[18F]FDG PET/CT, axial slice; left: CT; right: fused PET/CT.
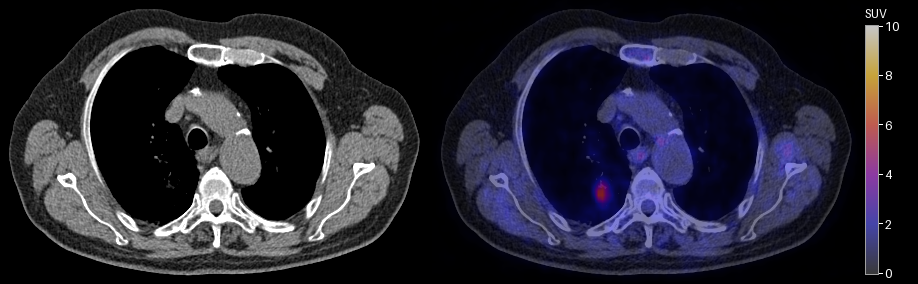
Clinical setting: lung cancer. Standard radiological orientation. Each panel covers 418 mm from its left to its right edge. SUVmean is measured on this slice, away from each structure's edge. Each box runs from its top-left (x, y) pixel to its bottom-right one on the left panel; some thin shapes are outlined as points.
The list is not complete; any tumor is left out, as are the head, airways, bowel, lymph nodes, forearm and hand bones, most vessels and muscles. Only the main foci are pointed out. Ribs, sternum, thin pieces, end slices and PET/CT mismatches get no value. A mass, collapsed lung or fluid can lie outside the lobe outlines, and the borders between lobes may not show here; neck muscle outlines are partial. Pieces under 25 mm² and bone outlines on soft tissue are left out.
Chest.
| Structure | Location | Uptake |
|---|---|---|
| left upper lobe | (219, 64) to (324, 218) | SUVmean 0.5 |
| right upper lobe | (91, 47) to (198, 221) | SUVmean 0.5 |
| aorta | (196, 95) to (259, 183) | SUVmean 1.5 |
| left deep back muscles | (222, 226) to (256, 246) | SUVmean 1.3 |
| right deep back muscles | (179, 224) to (210, 246) | SUVmean 1.0 |
| left scapula | outline (355, 163) (372, 163) (374, 166) (355, 180) (347, 202) (325, 220) (321, 227) (323, 236) (312, 238) (322, 220) (345, 201) (354, 178) | - |
| right scapula | outline (68, 173) (75, 177) (76, 187) (87, 207) (100, 220) (118, 232) (125, 240) (124, 242) (118, 243) (114, 231) (89, 213) (73, 188) (60, 183) (58, 176) | - |
| sternum | (187, 44) to (227, 65) | - |
| vertebrae (parts of two levels) | (200, 169) to (230, 188) and outline (228, 185) (232, 189) (230, 206) (250, 222) (253, 231) (247, 231) (232, 220) (202, 220) (189, 231) (182, 231) (185, 222) (202, 206) (200, 189) (205, 193) (223, 193) and (213, 226) to (219, 246) | SUVmean 1.7 |
| right ribs | outline (122, 48) (124, 54) (102, 76) (90, 107) (90, 144) (100, 181) (88, 154) (83, 119) (97, 78) and outline (195, 195) (198, 197) (198, 206) (179, 230) (164, 235) (154, 232) (180, 217) (191, 206) and (117, 213) to (138, 231) | - |
| left ribs | (264, 56) to (283, 64) and (322, 144) to (330, 181) and (307, 196) to (320, 217) and outline (237, 196) (257, 217) (265, 221) (287, 224) (292, 229) (268, 231) (260, 225) (255, 225) (237, 210) (234, 202) | - |
A focus of increased uptake lies in the right lung field, in or next to the right upper lobe, at (163, 181) to (177, 203); peak SUV 5.8 in this picture.